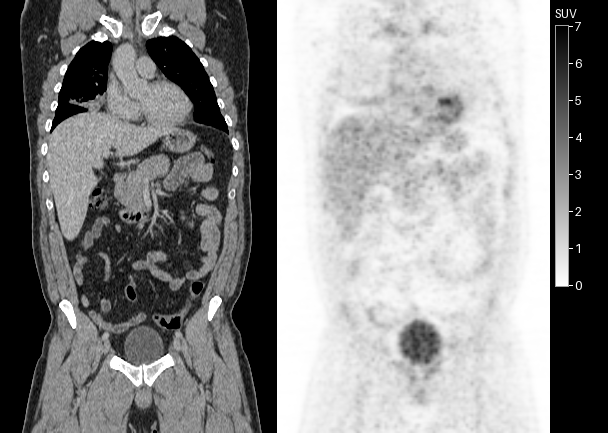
18F-FDG PET/CT, coronal slice; CT on the left, PET in inverted gray scale on the right.
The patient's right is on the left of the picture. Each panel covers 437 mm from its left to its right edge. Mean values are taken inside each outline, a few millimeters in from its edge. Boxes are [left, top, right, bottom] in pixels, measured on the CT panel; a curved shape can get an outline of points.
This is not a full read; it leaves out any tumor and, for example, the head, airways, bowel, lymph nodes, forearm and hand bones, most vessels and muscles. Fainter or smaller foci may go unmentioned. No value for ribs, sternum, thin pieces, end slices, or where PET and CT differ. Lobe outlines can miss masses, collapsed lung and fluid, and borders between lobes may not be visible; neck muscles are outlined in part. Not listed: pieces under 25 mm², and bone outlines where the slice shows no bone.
The plane lies in the middle of the trunk.
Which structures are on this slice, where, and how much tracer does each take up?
The urinary bladder is at [124, 326, 162, 363], peak SUV 5.9 in this picture. Liver [46, 112, 173, 239]: SUVmean about 2.1. Left lower lobe at [202, 122, 228, 132]. Right lower lobe [51, 105, 86, 130]: SUVmean about 0.4, well below the liver. The right middle lobe is at [58, 84, 104, 104]. Left upper lobe, [146, 36, 224, 123], SUVmean about 0.8, well below the liver. Right upper lobe, [60, 41, 111, 91], SUVmean about 0.9, below the liver. The pancreas is at [114, 156, 168, 211], SUVmean about 1.7, below the liver. The stomach is at [165, 129, 195, 153], SUVmean about 1.8, similar to the liver. Right thyroid lobe at [125, 11, 129, 14]. The myocardium is at outline 152,81 170,81 182,88 191,103 190,111 184,121 178,125 159,126 151,125 144,119 140,103 157,120 174,120 182,113 185,106 182,97 174,89 167,85 152,89 148,85, SUVmean about 2.0, similar to the liver. Right atrium [105, 84, 139, 119]: SUVmean about 1.7, below the liver. Left ventricle [138, 86, 184, 119]: SUVmean about 2.6, above the liver. Aorta [112, 45, 145, 96]: SUVmean about 1.6, below the liver. The left external iliac artery is at [175, 330, 182, 336]. The right external iliac artery is at [102, 332, 107, 340]. Left external iliac or femoral vein: [172, 337, 179, 350]. The right external iliac or femoral vein is at [102, 339, 109, 353]. The portal and splenic vein is at [102, 150, 109, 158]. Pulmonary artery [136, 56, 153, 78]: SUVmean about 1.4, below the liver. Right gluteus minimus at [62, 317, 67, 331]. The left iliopsoas is at [183, 302, 212, 380], SUVmean about 1.0. The right iliopsoas is at [71, 313, 100, 383], SUVmean about 0.9. The left pubic bone is at [143, 354, 172, 385], SUVmean about 2.1. The left ilium is at [208, 296, 220, 320], SUVmean about 1.6. Right pubic bone, [110, 356, 141, 385], SUVmean about 2.0. The right ilium is at [58, 300, 75, 327], SUVmean about 1.7. Left clavicle [142, 11, 160, 35]: SUVmean about 1.9. The right clavicle is at [100, 15, 121, 36], SUVmean about 2.1. The right ribs are at [91, 34, 106, 42] and [73, 47, 78, 53] and [60, 66, 66, 74] and [54, 82, 61, 91] and [51, 101, 56, 110] and [46, 120, 50, 130] and [42, 144, 45, 155] and [43, 172, 47, 181] and [46, 199, 51, 207]. Left ribs: [159, 28, 173, 35] and [185, 39, 191, 46] and [199, 58, 206, 66] and [210, 77, 215, 85] and [218, 99, 223, 108] and [225, 116, 231, 125] and [232, 139, 237, 149] and [233, 167, 237, 175] and [229, 189, 234, 198].